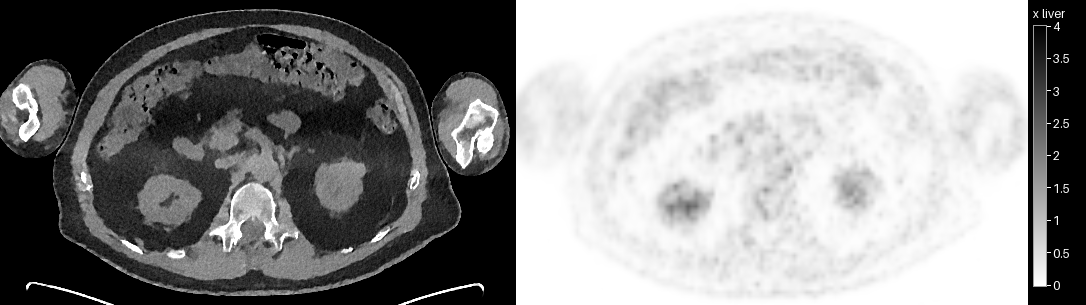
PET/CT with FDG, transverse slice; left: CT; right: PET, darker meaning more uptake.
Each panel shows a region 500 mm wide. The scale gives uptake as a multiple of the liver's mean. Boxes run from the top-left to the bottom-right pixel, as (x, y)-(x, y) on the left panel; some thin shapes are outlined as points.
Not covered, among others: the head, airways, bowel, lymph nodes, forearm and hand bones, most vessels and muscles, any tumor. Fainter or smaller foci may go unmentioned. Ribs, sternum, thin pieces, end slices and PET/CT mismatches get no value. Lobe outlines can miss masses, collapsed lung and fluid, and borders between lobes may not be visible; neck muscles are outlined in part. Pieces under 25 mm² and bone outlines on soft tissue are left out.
Abdominal level.
Outlined structures:
Left adrenal gland: (287, 145)-(298, 157)
Left kidney: (315, 159)-(366, 210); mean uptake 0.9 times the liver's
Right kidney: (138, 174)-(200, 224); mean uptake 1.1 times the liver's
Pancreas: (207, 113)-(240, 152); mean uptake 0.7 times the liver's
Aorta: (249, 154)-(277, 180); mean uptake 0.7 times the liver's
Inferior vena cava: (215, 156)-(235, 167)
Left deep back muscles: (263, 240)-(333, 276); mean uptake 0.3 times the liver's
Right deep back muscles: (175, 243)-(247, 276); mean uptake 0.3 times the liver's
Left psoas: (283, 209)-(287, 218)
Right psoas: (218, 209)-(223, 221)
Left humerus: (451, 99)-(496, 166); mean uptake 0.1 times the liver's
Right humerus: (12, 82)-(39, 141); mean uptake 0.2 times the liver's
Vertebra: outline (250, 182) (269, 190) (274, 199) (275, 223) (297, 231) (297, 238) (285, 236) (283, 246) (276, 246) (272, 239) (264, 238) (267, 227) (258, 218) (244, 219) (238, 225) (241, 236) (229, 249) (224, 250) (217, 235) (209, 236) (210, 231) (229, 223) (233, 194); mean uptake 0.6 times the liver's
Right ribs: (80, 172)-(91, 190) and (121, 240)-(142, 253) and (169, 251)-(185, 258)
Left ribs: (411, 172)-(419, 188) and (371, 228)-(388, 242) and (338, 248)-(351, 251)
Increased uptake in or close to the right kidney lies at (169, 203)-(181, 211); peak uptake 2.5 times the liver's mean.